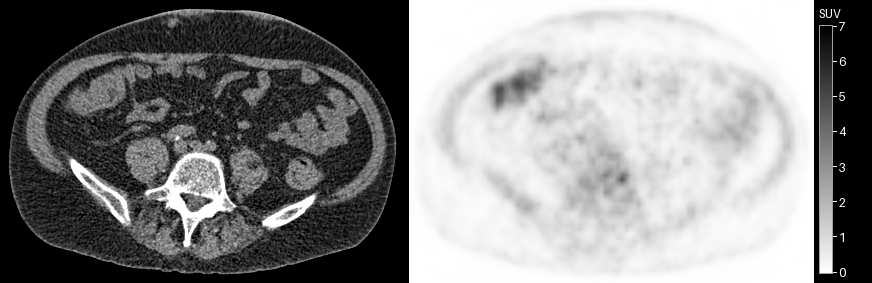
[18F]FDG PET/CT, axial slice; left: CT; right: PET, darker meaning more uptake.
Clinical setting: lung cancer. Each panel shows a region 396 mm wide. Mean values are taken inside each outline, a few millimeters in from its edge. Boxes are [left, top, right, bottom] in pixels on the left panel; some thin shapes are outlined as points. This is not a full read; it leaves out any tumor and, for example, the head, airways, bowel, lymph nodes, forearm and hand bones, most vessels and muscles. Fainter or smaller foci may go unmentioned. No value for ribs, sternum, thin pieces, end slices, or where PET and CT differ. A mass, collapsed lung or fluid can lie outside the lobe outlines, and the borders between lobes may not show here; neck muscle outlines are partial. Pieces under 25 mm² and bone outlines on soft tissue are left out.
Level of the iliac crests.
Anatomy and uptake:
- Left common iliac artery: [206, 140, 216, 149]
- Right iliac artery: [166, 124, 194, 140]
- Left common iliac vein: [190, 140, 206, 151]
- Right common iliac vein: [173, 141, 186, 154]
- Left deep back muscles: [197, 218, 256, 257]; SUVmean 0.8
- Right deep back muscles: [133, 209, 182, 253]; SUVmean 0.9
- Right gluteus medius: [84, 191, 105, 208]
- Left psoas: [230, 150, 265, 194]; SUVmean 1.0
- Right psoas: [127, 138, 166, 180]; SUVmean 1.2
- Left ilium: outline 312,194 316,194 316,197 299,216 274,228 263,226 264,218; SUVmean 1.1
- Right ilium: outline 69,157 82,164 104,186 125,198 128,225 112,213 102,197 76,177 70,168; SUVmean 1.6
- Vertebra: [146, 154, 234, 245]; SUVmean 2.2
Further areas of uptake in the abdomen or pelvis: [103, 78, 117, 91] and [87, 86, 94, 102]; highest among them: peak SUV 5.0 in this picture.